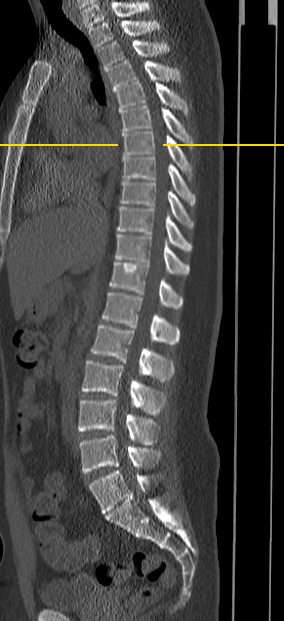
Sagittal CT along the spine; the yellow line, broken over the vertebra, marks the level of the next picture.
The slice is at T7.
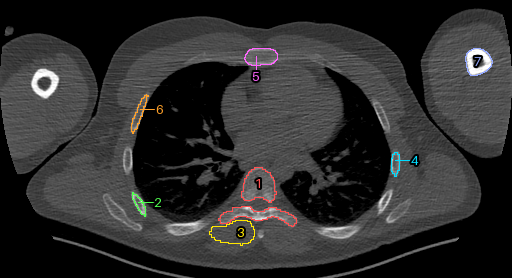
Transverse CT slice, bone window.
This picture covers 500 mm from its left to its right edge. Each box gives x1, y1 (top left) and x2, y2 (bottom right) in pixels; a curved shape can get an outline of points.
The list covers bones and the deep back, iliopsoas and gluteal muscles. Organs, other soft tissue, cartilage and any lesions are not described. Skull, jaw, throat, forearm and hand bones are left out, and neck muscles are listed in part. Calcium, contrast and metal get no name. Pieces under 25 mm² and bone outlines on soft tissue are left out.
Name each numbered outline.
1: T7 vertebra
2: right 6th rib
3: right deep back muscles
4: left 5th rib
5: sternum
6: right 4th rib
7: left humerus
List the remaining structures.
Part of T6: x1=258 y1=229 x2=262 y2=237
Left 4th rib: x1=372 y1=100 x2=390 y2=131
Left 6th rib: x1=378 y1=189 x2=391 y2=214
Left 7th rib: x1=315 y1=226 x2=359 y2=237
Right 5th rib: x1=123 y1=147 x2=131 y2=174
Right 7th rib: x1=166 y1=218 x2=214 y2=234
Right humerus: x1=30 y1=68 x2=59 y2=98
Left scapula: x1=386 y1=199 x2=410 y2=222
Right scapula: outline 105,194 108,194 132,221 139,224 140,229 134,229 111,215 103,201
Left deep back muscles: x1=264 y1=221 x2=307 y2=248